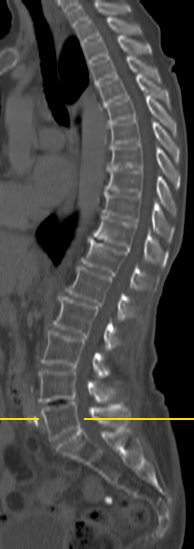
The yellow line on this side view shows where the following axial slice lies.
The line runs through the body of L5.
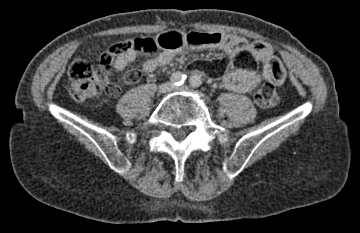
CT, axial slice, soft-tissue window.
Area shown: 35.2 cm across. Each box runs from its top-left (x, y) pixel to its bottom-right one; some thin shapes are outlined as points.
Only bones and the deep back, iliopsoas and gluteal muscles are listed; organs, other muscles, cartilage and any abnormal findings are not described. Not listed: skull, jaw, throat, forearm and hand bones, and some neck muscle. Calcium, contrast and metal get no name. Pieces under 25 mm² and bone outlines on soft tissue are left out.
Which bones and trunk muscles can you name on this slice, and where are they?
L5: (150, 93) to (224, 180). Left iliac bone at outline (308, 101) (312, 102) (312, 109) (304, 117) (265, 138) (238, 174) (228, 178) (223, 164) (231, 157) (242, 136) (266, 127). Right iliac bone: outline (48, 104) (58, 105) (88, 124) (109, 131) (115, 136) (119, 152) (130, 162) (129, 169) (122, 174) (114, 170) (96, 144) (72, 124) (54, 117). Sacrum at (126, 131) to (135, 143). The left paraspinal muscles are at (188, 158) to (224, 198). Right paraspinal muscles: (131, 150) to (173, 197). The left gluteus medius is at outline (297, 122) (301, 127) (290, 140) (261, 160) (251, 160) (263, 142). Right gluteus medius at outline (60, 122) (72, 125) (81, 131) (95, 145) (99, 153) (98, 157) (89, 154) (78, 141) (66, 134). The left psoas muscle is at (219, 93) to (253, 123). Left iliacus muscle: (250, 124) to (261, 129). Right psoas muscle at (117, 85) to (155, 118).